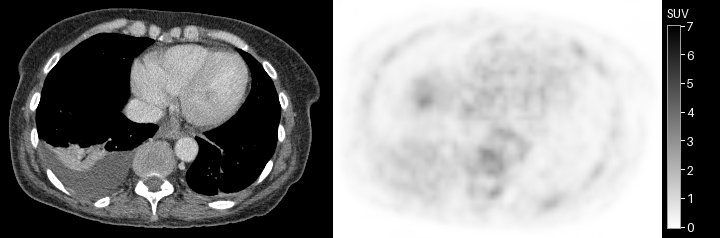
PET/CT with FDG, transverse slice; CT on the left, PET in inverted gray scale on the right.
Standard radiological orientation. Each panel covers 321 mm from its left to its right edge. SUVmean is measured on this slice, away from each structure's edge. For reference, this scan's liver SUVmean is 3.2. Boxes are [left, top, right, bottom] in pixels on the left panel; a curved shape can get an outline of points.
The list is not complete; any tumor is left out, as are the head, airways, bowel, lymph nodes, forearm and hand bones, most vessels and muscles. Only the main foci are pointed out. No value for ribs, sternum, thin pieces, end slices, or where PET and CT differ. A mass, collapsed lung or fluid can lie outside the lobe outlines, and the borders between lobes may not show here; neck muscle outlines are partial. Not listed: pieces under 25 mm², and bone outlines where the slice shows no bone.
The slice passes through the chest.
Structures:
Lower lobe of the left lung: [186, 113, 279, 196]; mean SUV 0.5, well below the liver
Lower lobe of the right lung: [36, 79, 157, 149]; mean SUV 0.6, well below the liver
Middle lobe of the right lung: [44, 34, 152, 89]; mean SUV 0.4, well below the liver
Upper lobe of the left lung: [238, 51, 280, 116]; mean SUV 0.4, well below the liver
Heart muscle: outline 224,51 240,54 248,65 245,96 234,115 220,124 195,124 184,116 180,94 204,63; mean SUV 1.1, well below the liver
Right atrium: [132, 66, 169, 105]; mean SUV 1.5, below the liver
Left ventricle: [195, 57, 242, 113]; mean SUV 1.2, well below the liver
Right ventricle: [143, 45, 223, 95]; mean SUV 1.1, well below the liver
Aorta: [175, 137, 197, 161]; mean SUV 1.5, below the liver
IVC: [126, 99, 162, 122]; mean SUV 1.6, below the liver
Left paraspinal muscles: [160, 197, 206, 218]; mean SUV 0.6
Right paraspinal muscles: [109, 196, 149, 216]; mean SUV 0.6
Vertebrae (parts of two levels): [136, 182, 146, 189] and [161, 182, 172, 189] and [136, 188, 172, 212]
Right ribs: [44, 54, 58, 72] and [30, 93, 38, 109] and [32, 128, 37, 147] and [47, 170, 68, 193] and [95, 197, 108, 206]
Left ribs: [263, 62, 276, 78] and [280, 93, 286, 109] and [278, 125, 283, 141] and [258, 162, 271, 181] and [209, 202, 232, 207]